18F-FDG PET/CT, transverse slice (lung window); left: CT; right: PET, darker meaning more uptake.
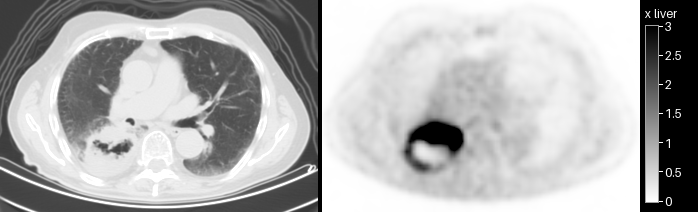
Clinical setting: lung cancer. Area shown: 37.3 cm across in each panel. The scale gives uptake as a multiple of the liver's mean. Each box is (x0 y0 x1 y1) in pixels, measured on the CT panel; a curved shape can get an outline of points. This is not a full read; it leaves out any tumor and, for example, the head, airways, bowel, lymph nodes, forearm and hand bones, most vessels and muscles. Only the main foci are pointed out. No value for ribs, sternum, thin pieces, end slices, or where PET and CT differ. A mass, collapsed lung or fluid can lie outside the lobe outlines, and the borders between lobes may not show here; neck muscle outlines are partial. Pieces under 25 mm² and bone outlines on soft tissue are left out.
The slice passes through the chest.
On this slice:
Left lower lobe: (183 129 249 177); mean uptake 0.4 times the liver's
Right lower lobe: outline 98,119 100,119 85,131 78,151 83,162 98,174 97,176 83,167 82,162 70,149 66,136 85,129
Left upper lobe: (160 36 261 143); mean uptake 0.2 times the liver's
Right upper lobe: (57 37 141 135); mean uptake 0.4 times the liver's
Aorta: (124 61 151 90) and (175 129 202 158); mean uptake 0.8 times the liver's
Pulmonary artery: (115 60 177 118) and (205 127 211 133); mean uptake 0.8 times the liver's
Left deep back muscles: (160 179 190 192); mean uptake 0.6 times the liver's
Right deep back muscles: (122 179 150 192)
Left scapula: outline 287,124 286,131 273,148 259,160 252,164 248,164 251,160 260,157 273,146 276,133 280,128
Right scapula: outline 27,114 31,116 39,127 41,135 46,141 51,153 63,160 64,164 56,160 46,150 38,132 27,122
Sternum: (146 28 172 38)
Vertebrae (parts of two levels): (142 131 172 164) and (129 170 183 183) and (153 184 156 195); mean uptake 0.8 times the liver's
Right ribs: (77 33 108 50) and (50 79 58 105) and (50 116 58 135) and (60 141 69 161) and (82 174 104 185)
Left ribs: (211 35 225 42) and (250 53 262 70) and (262 88 269 105) and (257 118 265 138) and (222 152 250 180)
An area of increased uptake lies in the chest, right of the midline, next to the right lower lobe, covering (81 116 142 172); peak over 3 x liver, where the scale ends.